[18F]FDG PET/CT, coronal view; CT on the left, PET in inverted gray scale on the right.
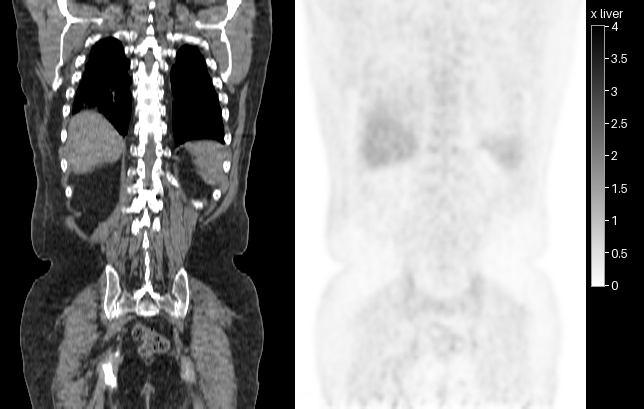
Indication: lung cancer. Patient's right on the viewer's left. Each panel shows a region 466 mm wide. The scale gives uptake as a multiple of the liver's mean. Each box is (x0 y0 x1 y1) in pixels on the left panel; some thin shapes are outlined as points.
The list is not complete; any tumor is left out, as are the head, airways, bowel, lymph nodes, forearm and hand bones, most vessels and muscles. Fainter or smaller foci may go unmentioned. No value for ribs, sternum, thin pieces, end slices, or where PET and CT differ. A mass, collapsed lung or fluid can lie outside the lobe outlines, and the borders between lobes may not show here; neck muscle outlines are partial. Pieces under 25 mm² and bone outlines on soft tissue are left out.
The plane lies in the back part of the trunk.
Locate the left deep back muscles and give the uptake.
At (151 190 193 289) and (154 0 172 43); mean uptake 0.4 times the liver's.
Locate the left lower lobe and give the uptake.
At (171 44 223 146); mean uptake 0.3 times the liver's.
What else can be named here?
Left ribs: (174 34 208 49) and (167 50 174 58) and (207 59 215 71) and (161 59 167 71) and (158 75 163 86) and (213 78 221 86) and (219 94 226 102) and (159 94 162 99) and (161 106 165 118) and (222 109 228 121) and (162 125 166 133) and (225 134 230 146) and (164 150 170 155) and (224 162 229 171) and (167 175 176 186) and (214 190 220 199) and (194 203 201 208)
Liver: (65 109 124 174); here 1.0 times the whole liver's mean
Sacrum: (117 281 176 314); mean uptake 0.6 times the liver's
Right scapula: outline 57,0 66,0 67,11 70,12 74,19 102,19 102,21 100,24 97,24 96,21 73,21 69,25 62,37 61,58 63,61 57,72 60,83 54,90 55,66 59,65 61,37 67,24
Right ischium: (103 362 116 386)
Left gluteus maximus: (190 281 235 408); mean uptake 0.3 times the liver's
Right upper lobe: (93 37 114 49)
Right gluteus medius: (99 275 104 289)
Right gluteus maximus: (54 284 95 408); mean uptake 0.4 times the liver's
Right deep back muscles: (107 225 143 286) and (126 3 146 40); mean uptake 0.3 times the liver's
Right ilium: (104 265 119 317); mean uptake 0.7 times the liver's
Right ribs: (116 31 128 40) and (85 34 98 46) and (125 47 132 55) and (75 56 83 68) and (130 59 137 68) and (72 72 79 83) and (133 72 137 83) and (66 87 73 99) and (133 91 136 99) and (63 106 68 118) and (134 128 138 136) and (61 131 65 143) and (130 147 136 155) and (61 159 66 171) and (128 169 135 177) and (66 187 69 196)
Left ilium: (172 269 188 314); mean uptake 0.7 times the liver's
Right lower lobe: (73 41 130 136); mean uptake 0.5 times the liver's
Spleen: (185 140 223 183); mean uptake 0.7 times the liver's
Vertebrae (parts of 17 levels): (150 3 154 8) and (148 16 151 21) and (147 25 153 33) and (130 31 137 40) and (166 34 171 40) and (140 37 160 49) and (134 47 146 55) and (153 47 165 58) and (137 62 158 77) and (136 78 158 93) and (137 94 160 108) and (138 109 162 127) and (139 128 161 143) and (137 144 144 155) and (155 144 162 155) and (136 159 143 177) and (152 159 162 180) and (128 178 162 211) and (122 197 136 211) and (158 200 162 208) and (136 209 149 230) and (153 219 156 227) and (156 219 159 230) and (131 222 135 233) and (143 231 148 249) and (144 253 149 268) and (145 269 149 280); mean uptake 0.7 times the liver's
Left scapula: outline 227,0 241,0 241,2 236,6 230,21 227,21 224,25 224,33 230,50 231,71 226,80 223,80 221,75 229,68 229,53 226,44 221,40 220,28 197,27 196,22 201,22 202,25 223,22 228,11
Right hip bone: (114 353 118 355)